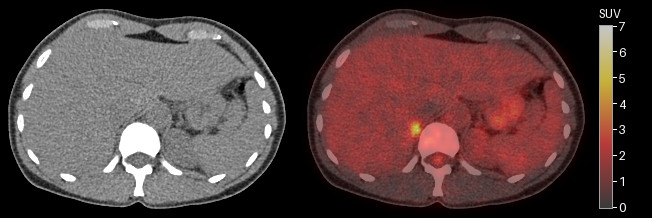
[18F]FDG PET/CT, transverse slice; CT on the left, PET fused with CT on the right.
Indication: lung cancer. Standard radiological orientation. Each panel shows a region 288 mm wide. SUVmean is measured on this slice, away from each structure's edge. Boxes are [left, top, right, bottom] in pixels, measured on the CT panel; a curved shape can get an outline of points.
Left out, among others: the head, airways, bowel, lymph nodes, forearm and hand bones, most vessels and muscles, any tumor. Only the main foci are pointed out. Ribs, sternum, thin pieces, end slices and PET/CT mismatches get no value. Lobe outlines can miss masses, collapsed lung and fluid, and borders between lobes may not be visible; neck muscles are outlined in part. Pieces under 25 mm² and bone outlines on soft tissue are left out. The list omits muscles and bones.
Abdomen.
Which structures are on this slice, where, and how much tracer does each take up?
[{"structure": "left kidney", "location": "[171, 130, 190, 160]", "uptake": "SUVmean 1.9, above the liver"}, {"structure": "liver", "location": "[25, 32, 243, 171]", "uptake": "SUVmean 1.6"}, {"structure": "spleen", "location": "[191, 93, 261, 172]", "uptake": "SUVmean 1.7, similar to the liver"}, {"structure": "stomach", "location": "[187, 92, 226, 128]", "uptake": "SUVmean 2.4, above the liver"}, {"structure": "aorta", "location": "[145, 106, 170, 126]", "uptake": "SUVmean 1.5, similar to the liver"}, {"structure": "inferior vena cava", "location": "[119, 107, 133, 118]"}]